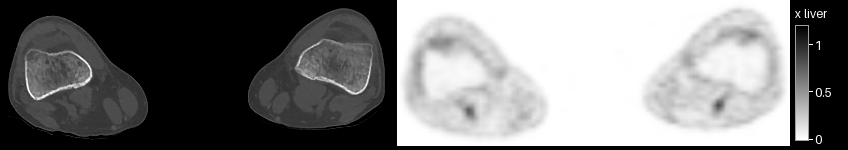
18F-FDG PET/CT, axial view (bone window); CT on the left, PET in inverted gray scale on the right.
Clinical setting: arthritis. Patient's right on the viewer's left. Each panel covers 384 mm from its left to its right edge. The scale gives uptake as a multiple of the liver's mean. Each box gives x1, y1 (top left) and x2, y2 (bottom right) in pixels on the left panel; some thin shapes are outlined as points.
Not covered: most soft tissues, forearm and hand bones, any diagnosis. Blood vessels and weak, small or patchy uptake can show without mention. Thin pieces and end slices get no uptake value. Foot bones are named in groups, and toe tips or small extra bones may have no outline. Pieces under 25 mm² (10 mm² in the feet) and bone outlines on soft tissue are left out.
Level of the knees.
Outlined structures:
- Left femur: x1=296 y1=38 x2=372 y2=93; mean uptake 0.1 times the liver's
- Right femur: x1=24 y1=48 x2=93 y2=100; mean uptake 0.1 times the liver's